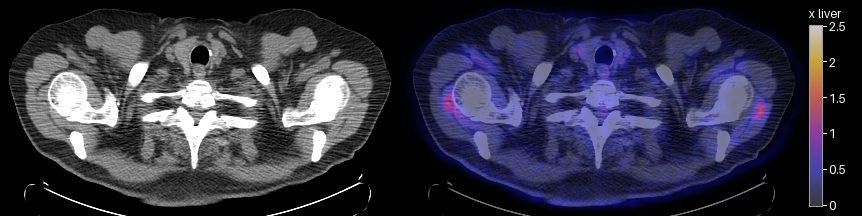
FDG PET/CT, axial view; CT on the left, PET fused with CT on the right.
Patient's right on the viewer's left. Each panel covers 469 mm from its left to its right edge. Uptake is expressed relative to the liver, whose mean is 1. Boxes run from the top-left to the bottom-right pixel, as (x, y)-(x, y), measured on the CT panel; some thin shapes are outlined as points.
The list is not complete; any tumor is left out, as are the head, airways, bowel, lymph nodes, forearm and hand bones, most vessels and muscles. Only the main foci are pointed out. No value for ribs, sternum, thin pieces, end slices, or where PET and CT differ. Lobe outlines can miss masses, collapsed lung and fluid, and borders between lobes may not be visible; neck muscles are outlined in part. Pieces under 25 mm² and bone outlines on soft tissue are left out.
The slice passes through the thoracic inlet.
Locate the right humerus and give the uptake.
At (47, 72)-(87, 117); mean uptake 0.2 times the liver's.
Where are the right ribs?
At (142, 90)-(184, 101) and (143, 110)-(172, 120).
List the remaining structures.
Left deep back muscles: (200, 131)-(229, 164); mean uptake 0.3 times the liver's
Right deep back muscles: (161, 127)-(188, 162); mean uptake 0.3 times the liver's
Left clavicle: (254, 66)-(269, 85)
Right thyroid lobe: (175, 40)-(194, 72); mean uptake 0.4 times the liver's
Right scapula: (66, 97)-(117, 125) and (69, 131)-(85, 157); mean uptake 0.3 times the liver's
Vertebrae (parts of three levels): (187, 80)-(211, 91) and (182, 93)-(214, 107) and outline (180, 108) (187, 113) (195, 127) (208, 112) (213, 112) (228, 126) (225, 130) (216, 127) (206, 131) (196, 150) (194, 167) (191, 163) (186, 128) (183, 125) (161, 123) (167, 116) (176, 114); mean uptake 0.4 times the liver's
Left humerus: (313, 75)-(349, 115); mean uptake 0.2 times the liver's
Right clavicle: (129, 64)-(146, 85)
Left ribs: (214, 93)-(255, 106) and (222, 116)-(256, 128)
Left thyroid lobe: (211, 41)-(222, 64)
Left scapula: outline (312, 102) (321, 111) (334, 116) (315, 126) (326, 139) (316, 160) (312, 158) (313, 127) (302, 124) (287, 126) (283, 122) (283, 114) (287, 109) (304, 111); mean uptake 0.3 times the liver's